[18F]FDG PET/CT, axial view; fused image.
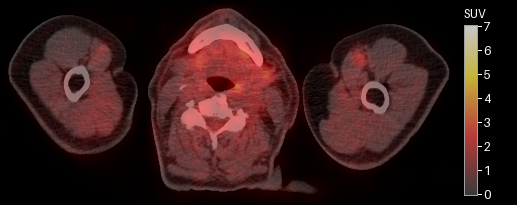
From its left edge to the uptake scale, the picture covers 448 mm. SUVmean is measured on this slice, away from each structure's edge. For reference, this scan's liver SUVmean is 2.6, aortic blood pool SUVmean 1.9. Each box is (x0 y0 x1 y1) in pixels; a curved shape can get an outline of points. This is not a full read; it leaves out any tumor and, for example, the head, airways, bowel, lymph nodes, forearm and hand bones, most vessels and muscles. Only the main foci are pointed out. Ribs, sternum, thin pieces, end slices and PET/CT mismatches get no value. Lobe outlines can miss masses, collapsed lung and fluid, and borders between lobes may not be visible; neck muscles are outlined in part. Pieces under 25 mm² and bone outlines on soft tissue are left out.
Level of the middle cervical spine.
Left humerus (361 81 388 114): SUVmean about 0.6. Right humerus, (64 66 89 101), SUVmean about 0.5. Cervical vertebrae (parts of two levels) (200 96 231 118) and (182 103 199 118) and outline 237,109 242,109 242,112 247,116 244,117 244,125 237,130 228,130 227,128 222,130 216,136 216,147 214,147 209,133 216,133 231,119 232,122 242,120 243,117 237,113 and (182 116 205 127) and (232 116 242 121): SUVmean about 1.7.